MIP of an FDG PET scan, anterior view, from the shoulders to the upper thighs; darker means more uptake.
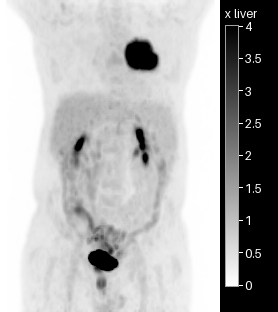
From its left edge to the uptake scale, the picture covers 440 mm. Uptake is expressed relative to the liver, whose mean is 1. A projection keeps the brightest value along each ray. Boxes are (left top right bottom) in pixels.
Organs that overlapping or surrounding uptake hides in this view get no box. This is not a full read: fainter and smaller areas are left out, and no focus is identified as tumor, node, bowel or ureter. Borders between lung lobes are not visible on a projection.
| Structure | Location | Uptake |
|---|---|---|
| liver | (48 90 135 160) | around 1.1 on the scale as projected |
| spleen | (131 97 176 160) | around 0.9 on the scale as projected |
| left kidney | (127 119 157 170) | peak above the display maximum of 4 x liver |
| right kidney | (59 132 93 180) | peak above the display maximum of 4 x liver |
| bladder | (87 246 121 272) | peak above the display maximum of 4 x liver |
Increased uptake in the chest, left of the midline covers (122 39 159 72) (peak above the display maximum of 4 x liver).
Further areas of uptake project over the abdomen or pelvis at (100 234 114 254), (96 279 106 290), (74 204 84 215), (86 214 94 230), (91 226 101 234) and (114 244 118 250); highest among them: up to 3.6 x liver.